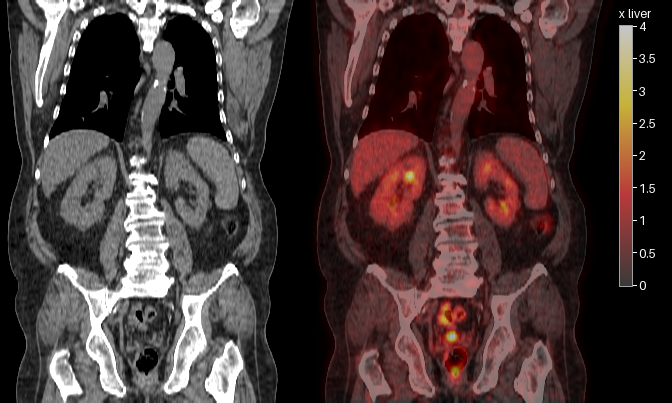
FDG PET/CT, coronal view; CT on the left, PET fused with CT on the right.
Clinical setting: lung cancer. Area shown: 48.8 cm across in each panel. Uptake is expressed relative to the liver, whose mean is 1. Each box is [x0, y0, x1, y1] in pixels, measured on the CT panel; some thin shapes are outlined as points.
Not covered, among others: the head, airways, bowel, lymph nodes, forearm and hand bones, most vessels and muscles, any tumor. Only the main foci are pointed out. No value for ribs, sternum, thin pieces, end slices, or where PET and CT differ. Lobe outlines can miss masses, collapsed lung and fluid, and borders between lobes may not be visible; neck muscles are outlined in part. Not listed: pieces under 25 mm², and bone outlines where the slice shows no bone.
The plane lies in the back part of the trunk.
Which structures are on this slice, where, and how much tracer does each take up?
Left kidney, [166, 153, 208, 224], about 1.3 x liver. Right kidney, [61, 156, 116, 230], about 1.4 x liver. The liver is at [41, 131, 108, 196], mean uptake on this slice 1.1 times the whole liver's mean. Lower lobe of the left lung, [159, 75, 225, 140], about 0.3 x liver. The lower lobe of the right lung is at [49, 59, 140, 140], about 0.3 x liver. The upper lobe of the left lung is at [163, 16, 215, 83], about 0.2 x liver. Upper lobe of the right lung, [72, 12, 138, 68], about 0.2 x liver. The spleen is at [186, 137, 238, 208], about 0.8 x liver. The aorta is at [142, 41, 174, 155], about 0.8 x liver. The pulmonary artery is at [178, 75, 184, 90]. Left gluteus medius [212, 275, 252, 343]: about 0.3 x liver. Right gluteus medius, [38, 275, 80, 352], about 0.4 x liver. Left gluteus minimus at [202, 303, 215, 340]. Right gluteus minimus: [76, 316, 88, 346]. Left psoas muscle [162, 203, 190, 277]: about 0.3 x liver. The left iliopsoas muscle is at [185, 275, 216, 293], about 0.3 x liver. Right psoas muscle [101, 203, 122, 277]: about 0.3 x liver. The right iliopsoas muscle is at [80, 272, 101, 290]. Left iliac bone, acetabulum and ischium outline 229,262 237,269 237,274 230,274 217,287 217,290 210,293 202,303 200,324 204,334 205,346 190,362 187,383 185,386 181,386 180,390 176,390 175,393 165,393 164,384 172,374 174,353 185,327 184,297 198,297 204,291 209,291 210,287 214,287 218,283: about 0.5 x liver. Right pelvic bone outline 59,266 69,266 79,278 80,283 87,287 88,291 105,291 105,308 108,311 100,322 99,327 112,350 116,374 124,387 124,396 115,396 114,393 109,393 108,390 104,390 100,383 99,362 91,358 86,346 87,337 92,327 87,300 77,290 77,287 70,283 66,275 58,271: about 0.6 x liver. Sacrum, [121, 281, 168, 296] and [106, 291, 117, 311], about 0.6 x liver. Left clavicle, [205, 0, 220, 15], about 0.4 x liver. Left femur [205, 344, 242, 402]: about 0.4 x liver. Right femur, [50, 350, 80, 402], about 0.4 x liver. Left humerus, [232, 0, 259, 27], about 0.3 x liver. Right humerus, [37, 0, 62, 8], about 0.5 x liver. The left scapula is at [229, 19, 247, 36] and [212, 9, 222, 24], about 0.5 x liver. The right scapula is at outline 63,0 66,0 67,3 70,0 83,0 83,5 77,11 73,11 68,5 64,15 61,16 58,22 42,78 42,102 41,105 37,105 35,75 47,40 45,9 59,9, about 0.6 x liver. The vertebrae (parts of 10 levels) are at [141, 0, 147, 5] and [152, 0, 164, 5] and [127, 0, 143, 11] and [154, 3, 171, 18] and [139, 19, 158, 36] and [142, 37, 154, 49] and [131, 162, 134, 165] and [130, 175, 142, 177] and [133, 178, 150, 196] and [128, 200, 159, 221] and [129, 222, 163, 240] and [131, 244, 165, 261] and [125, 266, 165, 280], about 0.6 x liver. Right ribs at [94, 6, 103, 15] and [130, 12, 138, 24] and [81, 19, 86, 27] and [73, 31, 79, 43] and [68, 47, 74, 55] and [64, 66, 69, 74] and [60, 84, 65, 93] and [54, 106, 58, 118] and [44, 137, 47, 146] and [35, 169, 39, 177]. Left ribs: [172, 3, 195, 15] and [160, 16, 165, 27] and [202, 22, 210, 30] and [213, 37, 217, 46] and [216, 53, 221, 65] and [217, 72, 221, 83] and [218, 91, 223, 102] and [220, 109, 225, 124] and [227, 131, 231, 143] and [235, 153, 238, 161] and [242, 178, 245, 186].
Increased uptake in or close to the left kidney lies at [177, 166, 179, 171] and [192, 203, 198, 211]; highest among them: up to 2.5 x liver. Increased uptake in or close to the right kidney lies at [95, 172, 105, 180]; peak above the display maximum of 4 x liver.
There is also increased uptake at [142, 366, 150, 377] (up to 3.5 x liver), outside the named organs. Uptake is also increased at [136, 331, 148, 343], [131, 316, 139, 324] and [134, 303, 138, 311] (brightest of these: peak above the display maximum of 4 x liver).